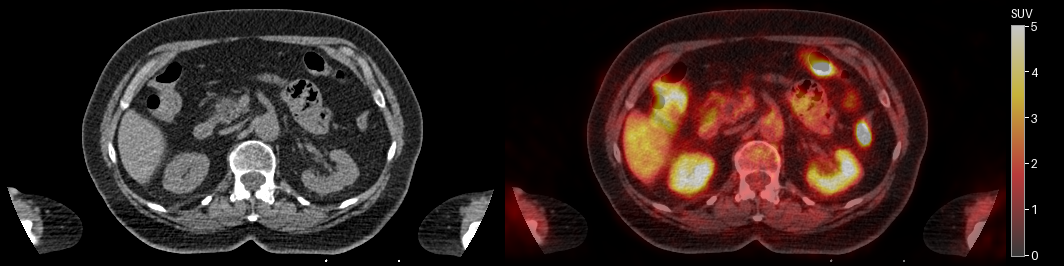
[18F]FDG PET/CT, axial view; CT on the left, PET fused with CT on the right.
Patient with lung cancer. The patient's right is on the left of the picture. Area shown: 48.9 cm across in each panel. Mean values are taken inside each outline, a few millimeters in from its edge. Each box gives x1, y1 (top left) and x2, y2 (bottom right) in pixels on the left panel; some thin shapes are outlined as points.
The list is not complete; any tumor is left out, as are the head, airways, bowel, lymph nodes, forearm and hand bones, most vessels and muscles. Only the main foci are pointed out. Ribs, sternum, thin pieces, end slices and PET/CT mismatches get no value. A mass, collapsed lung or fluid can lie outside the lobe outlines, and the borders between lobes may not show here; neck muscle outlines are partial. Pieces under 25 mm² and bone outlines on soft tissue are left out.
Abdomen.
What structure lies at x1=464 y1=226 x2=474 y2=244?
Left humerus.
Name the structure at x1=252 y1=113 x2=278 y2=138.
Aorta, SUVmean about 2.1, below the liver.
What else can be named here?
Left ribs: x1=373 y1=90 x2=383 y2=106 and x1=389 y1=141 x2=395 y2=158 and x1=341 y1=198 x2=357 y2=206 and x1=298 y1=198 x2=309 y2=203
Inferior vena cava: x1=221 y1=126 x2=237 y2=134
Pancreas: x1=212 y1=98 x2=245 y2=123; SUVmean about 1.6, below the liver
Left deep back muscles: x1=261 y1=198 x2=318 y2=231; SUVmean about 1.1
Liver: x1=118 y1=109 x2=165 y2=183; SUVmean about 3.0
Vertebrae (parts of two levels): x1=230 y1=141 x2=277 y2=203 and x1=239 y1=190 x2=248 y2=199 and x1=256 y1=190 x2=266 y2=199 and x1=249 y1=215 x2=255 y2=220; SUVmean about 1.9
Right ribs: x1=109 y1=143 x2=114 y2=160 and x1=201 y1=196 x2=211 y2=203 and x1=147 y1=203 x2=165 y2=211
Right deep back muscles: x1=183 y1=198 x2=245 y2=229; SUVmean about 0.8
Left kidney: x1=301 y1=149 x2=359 y2=194; SUVmean about 4.2, above the liver
Right kidney: x1=162 y1=152 x2=209 y2=192; SUVmean about 4.4, above the liver
On PET there is increased uptake at x1=316 y1=180 x2=327 y2=186 and x1=337 y1=159 x2=349 y2=177, in or next to the left kidney (highest among them: peak over SUV 5, where the scale ends). On PET there is increased uptake at x1=173 y1=163 x2=203 y2=186, in or next to the right kidney (peak over SUV 5, where the scale ends).
There is also increased uptake at x1=352 y1=124 x2=365 y2=144 and x1=308 y1=62 x2=325 y2=74 (highest among them: peak over SUV 5, where the scale ends), outside the named organs. Uptake is also increased at x1=157 y1=92 x2=178 y2=103 (peak over SUV 5, where the scale ends).